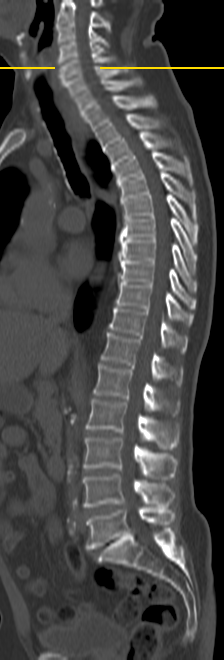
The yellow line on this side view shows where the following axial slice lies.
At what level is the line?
The line runs through the body of C5.
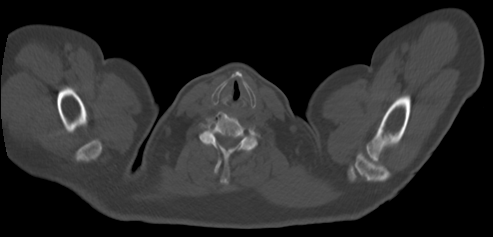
Transverse CT slice, bone window.
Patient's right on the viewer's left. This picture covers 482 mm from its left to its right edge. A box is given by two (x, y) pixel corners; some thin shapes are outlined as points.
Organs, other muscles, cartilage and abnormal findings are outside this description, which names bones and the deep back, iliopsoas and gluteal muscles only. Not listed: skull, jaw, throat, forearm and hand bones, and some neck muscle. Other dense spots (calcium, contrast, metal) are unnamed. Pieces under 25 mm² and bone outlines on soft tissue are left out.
| Structure | Location |
|---|---|
| C5 vertebra | (200, 112)-(243, 148) and (238, 142)-(256, 149) and (249, 127)-(259, 137) and (215, 159)-(220, 171) |
| part of C6 | (220, 145)-(234, 160) and (241, 136)-(256, 143) |
| left clavicle | (348, 166)-(355, 180) |
| left humerus | (365, 94)-(410, 161) |
| right humerus | (57, 86)-(87, 134) |
| left scapula | (355, 153)-(389, 181) |
| right scapula | (75, 139)-(101, 161) |
| left deep back muscles (part) | (235, 162)-(254, 181) |